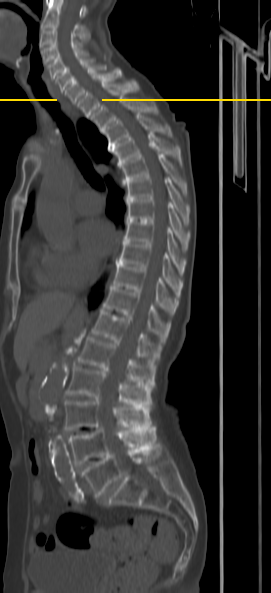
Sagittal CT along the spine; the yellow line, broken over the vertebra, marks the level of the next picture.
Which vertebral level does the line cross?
The line crosses the T1 vertebral body.
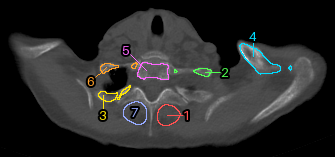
Transverse CT slice, bone window.
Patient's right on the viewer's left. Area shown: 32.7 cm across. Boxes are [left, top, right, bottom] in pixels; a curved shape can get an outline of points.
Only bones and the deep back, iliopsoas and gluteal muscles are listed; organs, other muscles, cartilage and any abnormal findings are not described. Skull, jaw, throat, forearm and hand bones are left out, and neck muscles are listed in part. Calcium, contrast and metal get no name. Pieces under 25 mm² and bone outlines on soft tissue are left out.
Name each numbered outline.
1: left deep back muscles
2: left 1st rib
3: right 2nd rib
4: left clavicle
5: T1 vertebra
6: right 1st rib
7: right deep back muscles
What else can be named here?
Part of C7: [141, 50, 168, 60]
Part of T2: outline 134,87 140,88 150,102 156,100 165,88 170,88 186,104 162,101 155,106 151,115 149,107 141,99 119,104 118,101
Left 2nd rib: [175, 87, 211, 101]
Right clavicle: [24, 42, 55, 54]
Left scapula: outline 301,58 309,62 310,80 294,97 258,118 292,85 295,78 292,65 and [208, 99, 221, 115]